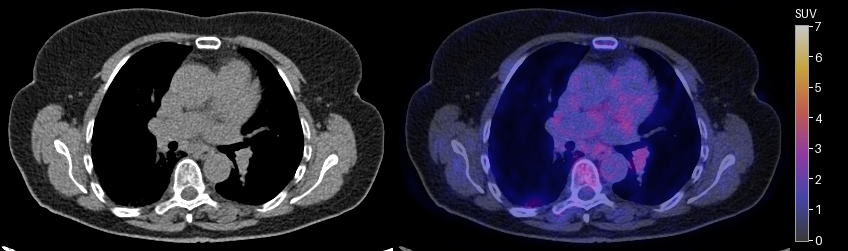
FDG PET/CT, transverse slice; CT on the left, PET fused with CT on the right.
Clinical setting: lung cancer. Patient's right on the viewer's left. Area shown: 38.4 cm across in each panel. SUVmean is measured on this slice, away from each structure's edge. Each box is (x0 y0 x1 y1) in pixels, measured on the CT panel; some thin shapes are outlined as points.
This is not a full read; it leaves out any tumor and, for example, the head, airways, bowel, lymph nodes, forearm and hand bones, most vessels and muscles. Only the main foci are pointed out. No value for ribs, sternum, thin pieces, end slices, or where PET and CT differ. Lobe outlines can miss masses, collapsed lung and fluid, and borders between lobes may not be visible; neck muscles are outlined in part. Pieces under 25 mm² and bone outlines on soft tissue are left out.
Chest.
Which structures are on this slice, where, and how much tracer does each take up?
Outlined structures:
- Left lower lobe: (216 163 279 202); SUVmean 0.7
- Right lower lobe: (96 143 172 202) and (167 152 173 157); SUVmean 0.7
- Left upper lobe: (240 49 302 187); SUVmean 0.6
- Right upper lobe: (92 43 190 164); SUVmean 0.6
- Aorta: (171 66 212 104) and (203 154 230 182); SUVmean 1.6
- Main pulmonary artery: (216 62 245 102); SUVmean 1.4
- Pulmonary artery: (159 114 198 141); SUVmean 1.7
- Left deep back muscles: (194 206 233 221); SUVmean 0.9
- Right deep back muscles: (151 208 184 224); SUVmean 1.2
- Left scapula: (292 154 337 202)
- Right scapula: (54 140 85 191)
- Sternum: (196 37 220 48)
- Vertebrae (parts of two levels): outline 183,160 192,160 198,166 204,185 202,193 218,203 218,208 202,202 192,208 173,205 157,213 157,206 176,193 174,177 177,165 and (186 213 191 222); SUVmean 2.4
- Right ribs: (105 57 127 90) and (86 122 93 142) and (85 155 91 173) and (92 183 104 201) and (114 208 139 216)
- Left ribs: (279 69 295 99) and (302 119 309 138) and (303 146 310 161) and (296 166 304 182) and (257 192 284 210)